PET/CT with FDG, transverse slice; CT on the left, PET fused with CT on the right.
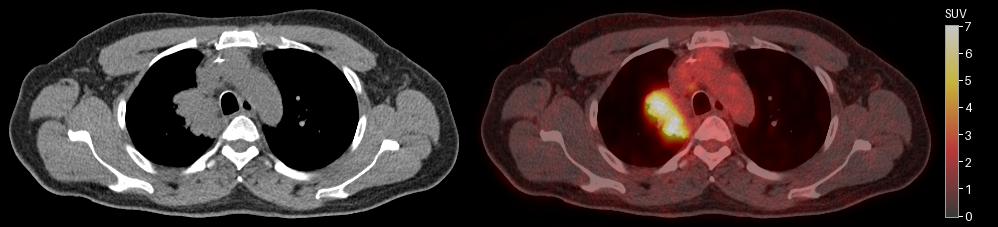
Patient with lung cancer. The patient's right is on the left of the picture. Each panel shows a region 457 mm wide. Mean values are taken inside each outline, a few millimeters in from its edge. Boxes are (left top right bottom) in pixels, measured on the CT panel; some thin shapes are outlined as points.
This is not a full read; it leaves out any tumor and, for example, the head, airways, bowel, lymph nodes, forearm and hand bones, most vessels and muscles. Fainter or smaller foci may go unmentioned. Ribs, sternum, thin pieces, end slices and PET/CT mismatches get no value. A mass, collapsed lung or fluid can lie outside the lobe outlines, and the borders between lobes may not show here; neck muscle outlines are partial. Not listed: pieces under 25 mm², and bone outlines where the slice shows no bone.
Chest.
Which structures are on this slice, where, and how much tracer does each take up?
| Structure | Location | Uptake |
|---|---|---|
| left upper lobe | (264 49 357 170) | SUVmean about 0.5 |
| right upper lobe | (127 49 207 165) | SUVmean about 0.5 |
| aorta | (231 60 281 122) | SUVmean about 2.0 |
| left deep back muscles | (245 160 278 188) | SUVmean about 0.8 |
| right deep back muscles | (199 160 235 188) | SUVmean about 0.9 |
| left scapula | outline 384,140 395,141 398,147 381,152 367,170 345,186 346,195 316,196 319,190 340,185 365,169 374,160 | - |
| right scapula | outline 70,130 86,131 95,153 103,162 128,177 149,183 152,190 112,188 117,181 116,176 95,157 85,142 72,140 68,134 | SUVmean about 0.7 |
| sternum | (216 30 259 49) | - |
| vertebra | (224 115 258 140) and (222 148 258 168) | SUVmean about 1.8 |
| right ribs | (150 41 192 65) and (119 101 124 128) and (188 139 221 171) and (128 148 155 173) | - |
| left ribs | (281 38 312 51) and (344 68 360 93) and (353 117 364 150) and (274 160 306 177) | - |
A focus of increased uptake lies in the chest, right of the midline, next to the right upper lobe, at (172 90 217 141); peak over SUV 7, where the scale ends.